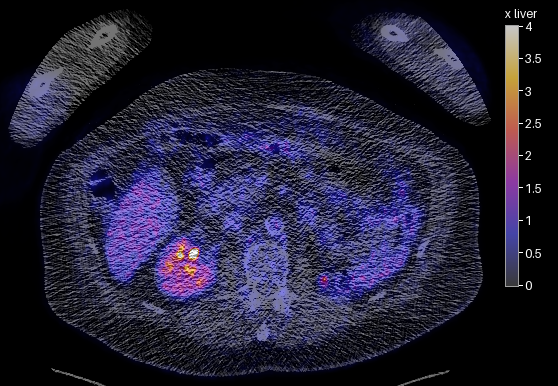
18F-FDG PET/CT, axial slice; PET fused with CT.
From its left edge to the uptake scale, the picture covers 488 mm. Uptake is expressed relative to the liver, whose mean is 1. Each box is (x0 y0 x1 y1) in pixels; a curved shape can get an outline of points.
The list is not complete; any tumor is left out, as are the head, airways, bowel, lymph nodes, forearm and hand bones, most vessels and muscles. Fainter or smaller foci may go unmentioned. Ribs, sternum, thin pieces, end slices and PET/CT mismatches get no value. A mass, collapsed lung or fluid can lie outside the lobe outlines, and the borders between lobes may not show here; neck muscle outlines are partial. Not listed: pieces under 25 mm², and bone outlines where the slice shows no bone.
Abdomen.
Left kidney: (340 241 370 255). The right kidney is at (153 235 215 297), mean uptake 1.7 times the liver's. The liver is at (104 169 178 280), here 1.0 times the whole liver's mean. The pancreas is at (214 177 259 208), mean uptake 0.6 times the liver's. Aorta (262 215 284 235): mean uptake 0.9 times the liver's. Inferior vena cava, (221 212 244 229), mean uptake 0.8 times the liver's. The left deep back muscles are at (274 302 343 344), mean uptake 0.2 times the liver's. Right deep back muscles (189 302 256 346): mean uptake 0.2 times the liver's. Left psoas (294 256 311 290): mean uptake 0.2 times the liver's. Right psoas, (220 256 239 287), mean uptake 0.2 times the liver's. Vertebrae (parts of two levels) (225 243 295 312) and (252 300 260 308) and (273 300 279 309) and (257 323 268 339): mean uptake 0.5 times the liver's. Right ribs: (92 245 97 253) and (145 303 163 313). The left ribs are at (417 243 425 256) and (370 292 383 300).
On PET there is increased uptake at (172 244 184 261), (183 263 196 277) and (188 248 198 260), in or next to the right kidney (brightest of these: peak over 4 x liver, where the scale ends).